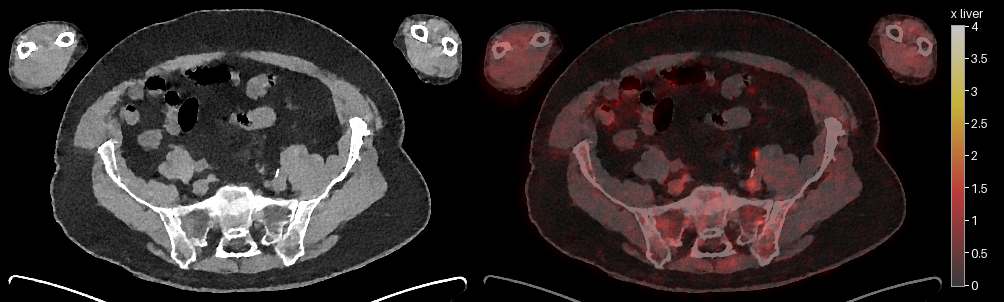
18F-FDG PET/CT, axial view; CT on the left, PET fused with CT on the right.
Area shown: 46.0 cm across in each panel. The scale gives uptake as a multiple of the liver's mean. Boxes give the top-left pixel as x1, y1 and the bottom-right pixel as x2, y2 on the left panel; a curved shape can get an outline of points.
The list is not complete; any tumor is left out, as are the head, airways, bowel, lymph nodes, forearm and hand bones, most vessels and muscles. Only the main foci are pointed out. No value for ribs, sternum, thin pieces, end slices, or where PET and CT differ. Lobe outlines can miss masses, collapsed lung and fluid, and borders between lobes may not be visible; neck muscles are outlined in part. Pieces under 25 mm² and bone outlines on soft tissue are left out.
Pelvic level.
Outlined structures:
Left iliac artery: x1=277 y1=165 x2=286 y2=176
Right iliac artery: x1=195 y1=160 x2=206 y2=171
Left iliac vein: x1=271 y1=177 x2=286 y2=189
Right iliac vein: x1=192 y1=178 x2=206 y2=193
Left deep back muscles: x1=243 y1=255 x2=276 y2=271; mean uptake 0.6 times the liver's
Right deep back muscles: x1=197 y1=252 x2=233 y2=271; mean uptake 0.5 times the liver's
Left gluteus maximus: x1=306 y1=237 x2=337 y2=257
Right gluteus maximus: x1=146 y1=244 x2=168 y2=260
Left gluteus medius: outline 369,146 376,155 382,180 379,196 320,239 307,239 318,207 357,173; mean uptake 0.3 times the liver's
Right gluteus medius: outline 95,170 100,170 124,195 157,218 168,235 168,242 158,243 106,208 92,188; mean uptake 0.3 times the liver's
Left iliopsoas: x1=281 y1=126 x2=351 y2=196; mean uptake 0.3 times the liver's
Right iliacus: outline 120,158 141,180 173,184 176,190 173,202 158,203 138,193 121,174; mean uptake 0.3 times the liver's
Right psoas: x1=161 y1=150 x2=194 y2=180; mean uptake 0.2 times the liver's
Left ilium: outline 353,117 363,119 367,129 358,158 347,175 336,182 312,209 303,237 303,254 294,264 285,265 276,248 295,221 298,203 317,197 344,170 350,155 353,132 350,120; mean uptake 0.5 times the liver's
Right ilium: outline 109,139 114,145 118,175 123,181 136,194 159,208 171,209 175,224 194,249 195,259 188,267 179,267 170,254 172,245 161,217 110,178 98,153 99,145; mean uptake 0.5 times the liver's
Sacrum: x1=173 y1=186 x2=297 y2=257; mean uptake 0.5 times the liver's